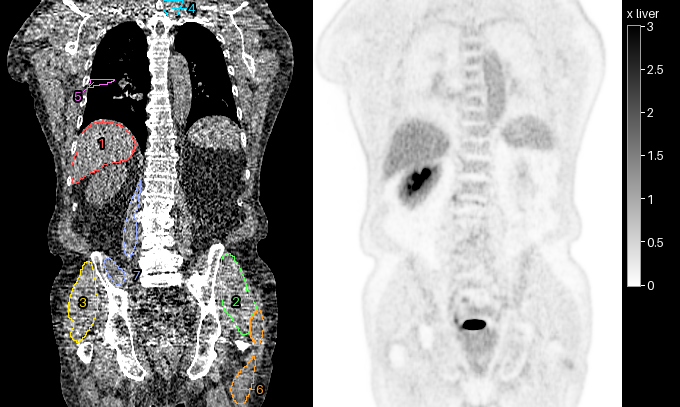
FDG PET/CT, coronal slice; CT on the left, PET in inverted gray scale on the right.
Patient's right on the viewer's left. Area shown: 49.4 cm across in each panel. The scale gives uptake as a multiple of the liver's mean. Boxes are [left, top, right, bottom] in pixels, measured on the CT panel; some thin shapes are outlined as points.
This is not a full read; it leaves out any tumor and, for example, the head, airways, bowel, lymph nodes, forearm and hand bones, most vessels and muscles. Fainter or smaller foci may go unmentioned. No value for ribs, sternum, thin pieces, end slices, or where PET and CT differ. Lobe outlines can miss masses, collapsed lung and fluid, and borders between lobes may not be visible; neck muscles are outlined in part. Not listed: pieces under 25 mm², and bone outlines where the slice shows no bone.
The plane lies in the back part of the trunk.
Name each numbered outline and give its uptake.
1: liver, mean uptake on this slice 1.1 times the whole liver's mean
2: left gluteus medius, mean uptake 0.3 times the liver's
3: right gluteus medius, mean uptake 0.3 times the liver's
4: left deep back muscles, mean uptake 0.3 times the liver's
5: right middle lobe
6: left gluteus maximus, mean uptake 0.3 times the liver's
7: right iliopsoas, mean uptake 0.3 times the liver's
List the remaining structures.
Urinary bladder: [156, 324, 168, 330]
Right kidney: [84, 165, 125, 205]; mean uptake 2.8 times the liver's
Left lower lobe: [175, 47, 237, 131]; mean uptake 0.3 times the liver's
Right lower lobe: [79, 61, 148, 153]; mean uptake 0.3 times the liver's
Left upper lobe: [174, 23, 225, 68]; mean uptake 0.2 times the liver's
Right upper lobe: [90, 22, 146, 78]; mean uptake 0.2 times the liver's
Spleen: [187, 117, 237, 151]; mean uptake 0.8 times the liver's
Aorta: [169, 54, 190, 125]; mean uptake 0.9 times the liver's
Right deep back muscles: [134, 0, 154, 18]; mean uptake 0.4 times the liver's
Right gluteus maximus: [79, 378, 95, 406] and [66, 318, 72, 334]; mean uptake 0.3 times the liver's
Left gluteus minimus: [219, 310, 228, 323]
Right gluteus minimus: [94, 288, 107, 337]
Left psoas: [176, 187, 192, 246]; mean uptake 0.2 times the liver's
Left iliacus: [199, 259, 203, 264]
Left hip bone: [186, 243, 223, 378]; mean uptake 0.4 times the liver's
Right ilium, acetabulum and ischium: outline 91,252 100,253 102,271 107,280 115,287 122,288 125,293 126,320 131,332 134,355 145,370 142,380 135,380 124,374 118,364 117,351 106,340 104,332 108,317 108,297 104,285 94,270 94,265 90,258; mean uptake 0.4 times the liver's
Sacrum: [140, 272, 182, 286] and [185, 275, 194, 293]; mean uptake 0.4 times the liver's
Left femur: [235, 340, 248, 350]
Right femur: [77, 341, 91, 364]; mean uptake 0.1 times the liver's
Left scapula: outline 243,1 246,1 246,5 239,11 234,13 233,19 237,27 239,28 242,37 243,50 253,60 253,74 251,74 242,58 242,42 240,32 233,24 230,16 227,14 229,10 236,9; mean uptake 0.4 times the liver's
Right scapula: outline 63,0 72,1 81,12 89,15 89,17 84,20 79,28 76,49 72,55 65,50 65,45 68,41 76,40 77,32 82,19 78,14 76,14 68,6 65,5 and [113, 9, 116, 12]; mean uptake 0.4 times the liver's
Vertebrae (parts of 17 levels): [155, 0, 161, 8] and [149, 12, 168, 21] and [148, 20, 175, 37] and [149, 40, 169, 53] and [150, 54, 167, 66] and [151, 67, 166, 80] and [152, 81, 167, 93] and [150, 95, 168, 106] and [151, 108, 169, 122] and [151, 123, 173, 137] and [149, 141, 175, 156] and [146, 157, 175, 176] and [144, 179, 173, 197] and [140, 198, 172, 216] and [141, 217, 173, 235] and [141, 236, 173, 252] and [139, 253, 181, 274]; mean uptake 0.5 times the liver's
Right ribs: [137, 20, 143, 27] and [97, 29, 105, 39] and [146, 37, 150, 43] and [90, 45, 95, 53] and [85, 60, 90, 69] and [82, 76, 88, 85] and [80, 97, 85, 106] and [77, 116, 81, 126] and [71, 142, 75, 153] and [67, 177, 70, 185] and [73, 203, 76, 210]
Left ribs: outline 180,18 206,19 212,25 212,27 211,25 205,24 204,22 197,22 195,19 190,19 189,21 177,24 177,20 and [217, 34, 223, 41] and [169, 35, 173, 41] and [224, 50, 228, 58] and [228, 66, 232, 75] and [232, 86, 237, 96] and [236, 107, 240, 119] and [241, 133, 245, 145] and [246, 170, 249, 178] and [238, 198, 241, 204]
On PET there is increased uptake at [147, 319, 171, 328], in or next to the urinary bladder (peak above 3 times the liver's mean, the top of the scale). On PET there is increased uptake at [93, 168, 117, 195], in or next to the right kidney (peak above 3 times the liver's mean, the top of the scale). The bladder's uptake reaches beyond its CT outline.